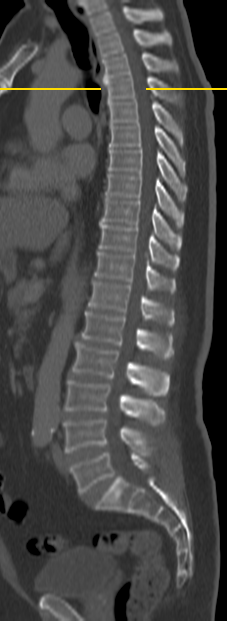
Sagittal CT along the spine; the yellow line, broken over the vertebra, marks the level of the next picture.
The slice is at T4.
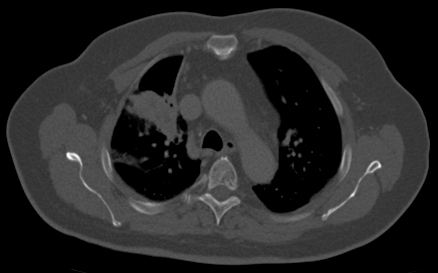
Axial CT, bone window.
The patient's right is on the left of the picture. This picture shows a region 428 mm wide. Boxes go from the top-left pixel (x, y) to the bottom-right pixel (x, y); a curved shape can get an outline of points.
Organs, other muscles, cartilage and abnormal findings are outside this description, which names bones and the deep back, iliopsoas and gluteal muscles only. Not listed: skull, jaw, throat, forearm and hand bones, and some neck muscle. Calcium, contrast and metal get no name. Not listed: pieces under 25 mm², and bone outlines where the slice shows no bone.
T4 vertebra: (208, 158) to (236, 189) and outline (204, 193) (211, 194) (220, 202) (234, 196) (239, 199) (239, 203) (229, 207) (217, 223) (214, 210) (207, 203) (202, 200) (188, 203) (192, 194) (200, 196). Left 3rd rib at (321, 81) to (342, 115). Left 4th rib at (340, 147) to (350, 181). Left 5th rib at (284, 213) to (308, 220). Right 2nd rib at (140, 59) to (154, 75). Right 3rd rib at (101, 148) to (111, 180). Right 4th rib at (129, 201) to (162, 214) and (183, 194) to (189, 200) and (199, 176) to (205, 184). Sternum at (208, 35) to (236, 57). The left scapula is at outline (374, 160) (379, 161) (381, 166) (362, 178) (352, 197) (325, 218) (322, 218) (328, 209) (338, 205) (350, 195) (368, 165). Right scapula: outline (69, 151) (80, 157) (81, 175) (84, 181) (101, 196) (114, 218) (120, 223) (118, 225) (113, 224) (110, 212) (102, 200) (83, 184) (79, 175) (79, 165) (66, 156). The left deep back muscles are at (224, 208) to (257, 232). Right deep back muscles at (181, 204) to (213, 227).